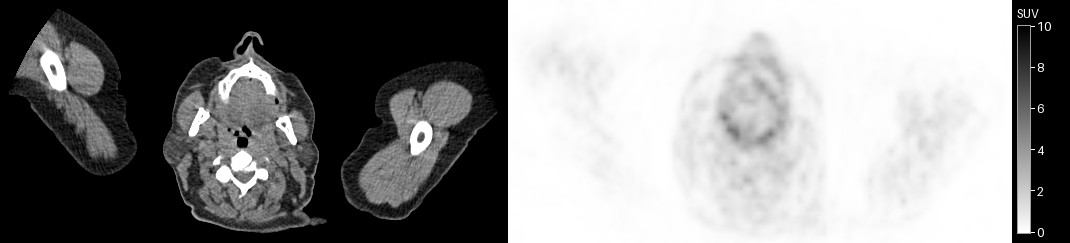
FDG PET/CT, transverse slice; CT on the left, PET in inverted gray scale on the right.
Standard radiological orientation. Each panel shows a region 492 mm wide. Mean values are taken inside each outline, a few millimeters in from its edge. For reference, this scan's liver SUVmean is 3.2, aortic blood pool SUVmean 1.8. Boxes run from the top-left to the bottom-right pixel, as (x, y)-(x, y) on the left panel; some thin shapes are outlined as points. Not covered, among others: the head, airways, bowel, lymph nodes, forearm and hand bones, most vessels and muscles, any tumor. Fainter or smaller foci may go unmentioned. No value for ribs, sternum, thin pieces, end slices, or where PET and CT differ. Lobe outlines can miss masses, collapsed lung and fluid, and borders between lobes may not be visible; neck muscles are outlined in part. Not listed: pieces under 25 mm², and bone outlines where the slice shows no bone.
Level of the upper cervical spine.
The left humerus is at (411, 120)-(432, 153), SUVmean about 0.9. Right humerus (40, 49)-(65, 89): SUVmean about 0.8. Cervical vertebrae (parts of two levels): (232, 152)-(250, 166) and (214, 156)-(219, 163) and (248, 162)-(254, 169) and outline (222, 167) (225, 167) (240, 184) (247, 184) (257, 170) (265, 170) (267, 177) (255, 178) (254, 183) (242, 195) (242, 189) (230, 177) (225, 181) (217, 178) (217, 172).
Focal uptake at the level of the upper neck, right of the midline, in front of the spine, at (220, 126)-(231, 138): peak SUV 5.3 in this picture. A focus of increased uptake lies at the level of the upper neck, left of the midline, in front of the spine, at (252, 131)-(264, 142); peak SUV 5.3 in this picture.